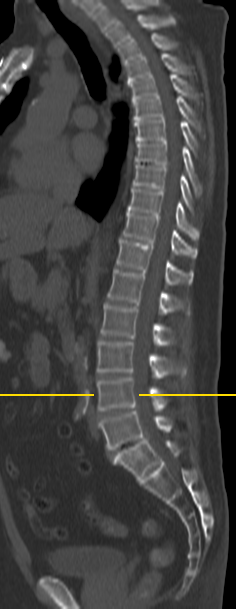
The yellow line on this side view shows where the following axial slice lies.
The line runs through the body of L4.
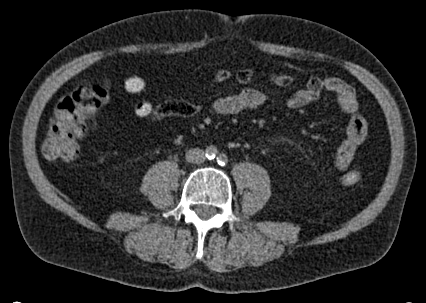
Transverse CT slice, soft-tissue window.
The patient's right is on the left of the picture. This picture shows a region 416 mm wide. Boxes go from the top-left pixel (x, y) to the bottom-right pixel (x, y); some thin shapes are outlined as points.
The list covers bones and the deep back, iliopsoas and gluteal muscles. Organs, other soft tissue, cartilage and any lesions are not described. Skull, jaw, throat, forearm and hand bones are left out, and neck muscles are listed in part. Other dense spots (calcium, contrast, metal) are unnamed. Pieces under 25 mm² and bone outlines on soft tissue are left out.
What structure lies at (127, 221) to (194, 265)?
Right deep back muscles.
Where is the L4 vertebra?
Outline (209, 167) (220, 170) (228, 178) (231, 187) (229, 208) (235, 219) (231, 222) (224, 220) (220, 226) (207, 229) (201, 244) (201, 256) (196, 257) (198, 229) (195, 224) (187, 222) (185, 214) (175, 219) (174, 214) (164, 216) (164, 213) (175, 209) (181, 202) (182, 190) (190, 175) (195, 170).
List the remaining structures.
Left psoas: (233, 163) to (268, 214)
Right psoas: (146, 161) to (180, 206)
Left deep back muscles: (207, 226) to (277, 269)